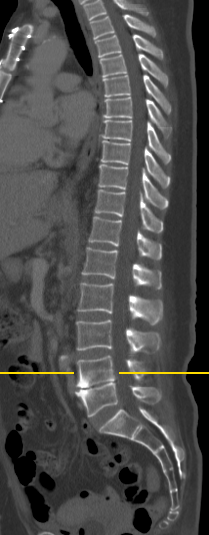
Sagittal CT along the spine; the yellow line, broken over the vertebra, marks the level of the next picture.
The line crosses the L4 vertebral body.
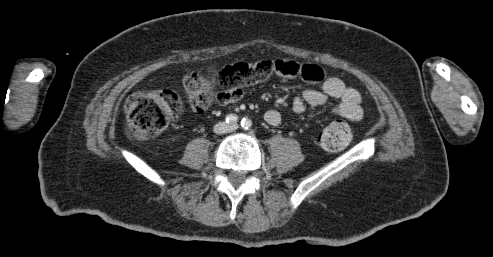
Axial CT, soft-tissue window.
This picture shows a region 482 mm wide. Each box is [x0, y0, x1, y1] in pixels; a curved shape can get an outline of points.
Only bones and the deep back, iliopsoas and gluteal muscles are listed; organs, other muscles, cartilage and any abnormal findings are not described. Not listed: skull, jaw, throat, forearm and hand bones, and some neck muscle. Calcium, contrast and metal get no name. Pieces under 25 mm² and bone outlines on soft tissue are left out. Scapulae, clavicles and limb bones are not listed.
L4 at [217, 134, 260, 169] and outline 221,177 235,190 246,181 250,181 253,185 251,192 246,192 240,197 233,218 231,218 232,201 228,194 220,189. Part of L5: [251, 177, 259, 187]. Left pelvic bone: outline 366,139 373,139 373,152 367,158 358,158 329,175 294,207 291,197 301,182. Right pelvic bone: outline 123,151 133,154 151,168 162,183 157,183 138,172 126,160. Left paraspinal muscles at [241, 193, 287, 230]. The right paraspinal muscles are at [169, 185, 227, 224]. Left gluteus medius at [323, 168, 354, 189]. Left psoas muscle at [269, 136, 300, 172]. Right psoas muscle: [181, 137, 210, 169].